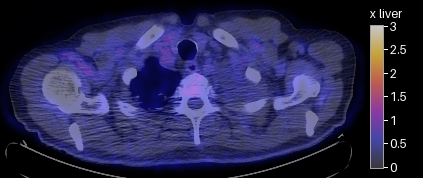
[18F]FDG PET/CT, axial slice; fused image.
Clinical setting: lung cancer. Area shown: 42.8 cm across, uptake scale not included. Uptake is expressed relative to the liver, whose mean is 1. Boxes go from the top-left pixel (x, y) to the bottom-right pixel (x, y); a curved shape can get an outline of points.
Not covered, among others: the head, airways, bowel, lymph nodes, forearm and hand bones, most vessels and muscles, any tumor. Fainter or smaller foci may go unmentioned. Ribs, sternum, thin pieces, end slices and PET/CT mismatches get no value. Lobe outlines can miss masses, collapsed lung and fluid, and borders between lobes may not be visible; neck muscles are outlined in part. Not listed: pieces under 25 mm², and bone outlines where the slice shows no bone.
The slice passes through the thoracic inlet.
The right upper lobe is at (131, 58) to (180, 108), mean uptake 0.4 times the liver's. The left thyroid lobe is at (186, 34) to (206, 52). The right thyroid lobe is at (169, 34) to (185, 53). The left deep back muscles are at (201, 114) to (227, 139), mean uptake 0.4 times the liver's. Right deep back muscles (164, 115) to (191, 140): mean uptake 0.3 times the liver's. Left clavicle: (214, 29) to (237, 47). Right clavicle: (136, 26) to (162, 49). The left humerus is at (297, 72) to (317, 79). Right humerus (42, 68) to (81, 107): mean uptake 0.2 times the liver's. The left scapula is at (272, 76) to (319, 108) and (305, 110) to (318, 134), mean uptake 0.4 times the liver's. Right scapula, (59, 93) to (108, 114) and (69, 123) to (82, 148), mean uptake 0.4 times the liver's. Vertebrae (parts of two levels): (181, 73) to (206, 86) and outline (200, 86) (205, 87) (208, 101) (220, 109) (208, 112) (199, 120) (199, 142) (195, 143) (191, 119) (173, 109) (181, 103) (185, 87). Right ribs at (123, 69) to (135, 84) and (174, 89) to (179, 96) and (119, 102) to (136, 117). The left ribs are at (246, 69) to (259, 82) and outline (210, 87) (218, 98) (226, 101) (240, 105) (259, 100) (264, 100) (264, 103) (258, 109) (250, 112) (237, 109) (208, 96) (208, 88).